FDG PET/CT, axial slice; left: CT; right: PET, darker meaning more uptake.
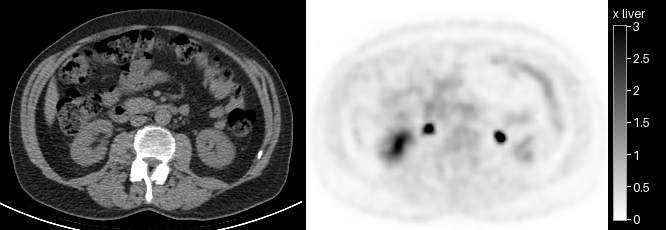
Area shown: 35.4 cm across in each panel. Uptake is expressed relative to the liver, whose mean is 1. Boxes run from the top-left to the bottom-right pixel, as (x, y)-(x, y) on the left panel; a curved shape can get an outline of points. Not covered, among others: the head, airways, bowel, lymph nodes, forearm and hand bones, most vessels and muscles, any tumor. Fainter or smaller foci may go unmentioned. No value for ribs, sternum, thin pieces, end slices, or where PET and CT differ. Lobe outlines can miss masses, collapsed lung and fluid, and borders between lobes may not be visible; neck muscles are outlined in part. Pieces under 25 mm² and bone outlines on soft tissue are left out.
Abdomen.
Left kidney: (196, 128)-(235, 167). Right kidney at (71, 119)-(111, 165). Liver: (44, 78)-(58, 126). Pancreas at (125, 97)-(148, 110). Aorta at (154, 111)-(171, 124). IVC: (131, 115)-(145, 126). Left paraspinal muscles, (154, 178)-(206, 208), about 0.4 x liver. Right paraspinal muscles, (90, 173)-(143, 207), about 0.4 x liver. The left psoas muscle is at (176, 135)-(189, 168), about 0.3 x liver. Right psoas muscle (109, 133)-(131, 163): about 0.5 x liver. The vertebrae (parts of two levels) are at (130, 127)-(174, 183) and (138, 164)-(151, 200) and (152, 168)-(160, 182), about 0.8 x liver.
Increased uptake in or close to the left kidney lies at (189, 131)-(199, 142); peak above the display maximum of 3 x liver. Increased uptake in or close to the right kidney lies at (84, 133)-(101, 155); peak above the display maximum of 3 x liver.
There is also increased uptake at (117, 124)-(127, 133) (peak above the display maximum of 3 x liver).